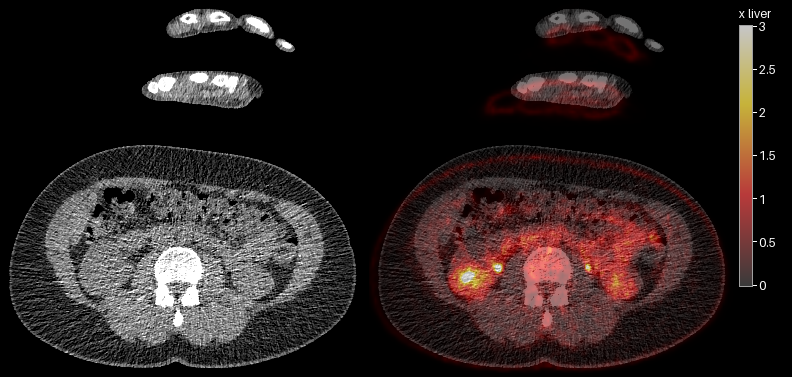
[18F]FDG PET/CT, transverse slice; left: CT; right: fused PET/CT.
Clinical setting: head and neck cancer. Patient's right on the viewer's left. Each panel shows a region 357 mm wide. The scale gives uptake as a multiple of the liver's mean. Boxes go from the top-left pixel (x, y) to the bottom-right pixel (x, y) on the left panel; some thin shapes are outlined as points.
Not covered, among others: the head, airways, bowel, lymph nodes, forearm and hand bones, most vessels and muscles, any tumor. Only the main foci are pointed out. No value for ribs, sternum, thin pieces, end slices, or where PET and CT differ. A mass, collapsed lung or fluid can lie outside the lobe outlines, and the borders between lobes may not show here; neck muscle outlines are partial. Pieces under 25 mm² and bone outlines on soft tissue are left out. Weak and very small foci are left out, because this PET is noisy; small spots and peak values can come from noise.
Abdominal level.
| Structure | Location | Uptake |
|---|---|---|
| left kidney | (230, 263) to (272, 298) | - |
| right kidney | (78, 243) to (131, 295) | about 1.4 x liver |
| liver | (70, 194) to (97, 245) | - |
| aorta | (176, 233) to (191, 244) | - |
| IVC | (152, 236) to (172, 247) | - |
| left paraspinal muscles | (185, 301) to (244, 343) | about 0.3 x liver |
| right paraspinal muscles | (111, 301) to (171, 342) | about 0.3 x liver |
| left psoas muscle | (202, 253) to (222, 289) | about 0.3 x liver away from the focus |
| right psoas muscle | (132, 255) to (155, 289) | about 0.3 x liver |
| vertebrae (parts of two levels) | (156, 247) to (201, 303) and (188, 287) to (198, 303) and (182, 294) to (191, 305) and (162, 295) to (173, 305) and (174, 311) to (181, 325) | about 0.9 x liver |
On PET there is increased uptake at (91, 268) to (108, 285) and (124, 264) to (132, 272), in or next to the right kidney (highest among them: peak above the display maximum of 3 x liver).
There is a focus of increased uptake over the left psoas muscle (peak above the display maximum of 3 x liver), at (217, 264) to (220, 269).